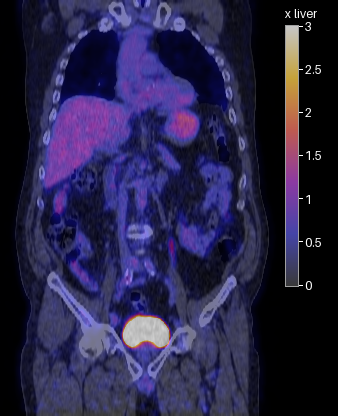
[18F]FDG PET/CT, coronal reformat; PET fused with CT.
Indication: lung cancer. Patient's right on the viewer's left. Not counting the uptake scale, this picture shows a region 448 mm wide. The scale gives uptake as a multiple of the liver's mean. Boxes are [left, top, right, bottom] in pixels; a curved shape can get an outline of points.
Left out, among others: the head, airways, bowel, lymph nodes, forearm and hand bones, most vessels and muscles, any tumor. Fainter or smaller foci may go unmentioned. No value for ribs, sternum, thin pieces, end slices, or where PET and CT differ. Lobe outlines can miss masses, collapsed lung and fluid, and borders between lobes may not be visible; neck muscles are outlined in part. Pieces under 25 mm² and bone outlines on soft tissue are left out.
The plane lies in the middle of the trunk.
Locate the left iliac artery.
At [144, 260, 154, 274] and [166, 282, 173, 302].
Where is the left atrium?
At [149, 81, 162, 102].
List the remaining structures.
Vertebra: [128, 231, 151, 237]
Pancreas: [157, 144, 179, 168]; mean uptake 0.7 times the liver's
Left common iliac vein: [131, 260, 142, 271]
Right gluteus minimus: [52, 291, 71, 331]; mean uptake 0.3 times the liver's
Left ribs: [172, 19, 184, 30] and [192, 31, 198, 40] and [205, 47, 213, 52] and [215, 56, 223, 65] and [223, 72, 228, 80] and [226, 88, 231, 99] and [229, 109, 235, 124] and [239, 138, 244, 149] and [240, 175, 245, 187]
Right atrium: [115, 84, 144, 105]; mean uptake 0.8 times the liver's
Left femur: [196, 341, 199, 346]
Portal and splenic vein: [99, 144, 121, 152] and [156, 156, 162, 162]
Right external iliac artery: [110, 313, 112, 318]
Right ribs: [100, 19, 111, 30] and [78, 31, 85, 37] and [68, 44, 74, 52] and [61, 59, 66, 68] and [56, 75, 62, 83] and [53, 94, 58, 102] and [49, 109, 55, 121] and [43, 131, 48, 143] and [39, 166, 43, 177] and [37, 197, 42, 205]
Right femur: [79, 335, 102, 356]; mean uptake 0.2 times the liver's
Left upper lobe: [158, 31, 225, 105]; mean uptake 0.2 times the liver's
Urinary bladder: [123, 316, 167, 349]; peak above 3 times the liver's mean, the top of the scale
Left external iliac artery: [174, 319, 176, 324]
Right middle lobe: [62, 75, 115, 99]; mean uptake 0.3 times the liver's
Myocardium: outline 168,75 180,75 181,78 185,78 186,81 192,84 194,91 193,102 190,105 186,105 185,108 180,108 179,112 163,112 162,108 158,108 158,106 176,106 177,103 182,103 187,96 187,91 182,83 178,83 177,80 165,80
Right gluteus medius: [37, 297, 55, 337]; mean uptake 0.2 times the liver's
Left ventricle: [158, 81, 186, 105]; mean uptake 0.8 times the liver's
Right iliopsoas: outline 111,266 113,269 113,284 107,300 107,321 105,324 97,324 88,310 84,309 81,303 71,296 67,288 78,291 88,300 98,300 106,281 107,272 and [73, 360, 85, 377]; mean uptake 0.3 times the liver's
Inferior vena cava: [117, 185, 128, 252] and [126, 103, 140, 112]
Stomach: [165, 109, 198, 146]; mean uptake 1.1 times the liver's
Right external iliac vein: [111, 316, 116, 324]
Pulmonary artery: [139, 53, 156, 74]; mean uptake 0.7 times the liver's
Left hip bone: outline 187,325 194,332 189,349 184,349 183,352 174,352 172,349 171,352 167,353 155,377 151,377 148,374 149,363 160,356 161,350 165,349 177,328 186,328; mean uptake 0.4 times the liver's
Left gluteus minimus: [224, 294, 233, 306] and [220, 313, 225, 321]
Left iliopsoas: outline 171,272 175,272 187,300 201,300 219,282 223,282 220,296 217,299 213,299 212,302 206,303 204,309 199,313 196,327 191,327 190,324 182,324 180,321 171,284 and [201, 341, 216, 368]; mean uptake 0.2 times the liver's
Left ilium: outline 232,275 235,278 234,287 228,291 223,302 220,302 219,306 216,307 209,321 206,324 200,324 199,319 203,310 208,306 208,303 212,303 221,293 227,278 231,278; mean uptake 0.3 times the liver's
Aorta: [118, 31, 145, 83] and [133, 178, 147, 212]; mean uptake 0.8 times the liver's
Liver: [45, 97, 130, 187]; here 1.0 times the whole liver's mean
Right iliac artery: [121, 269, 132, 287]
Right common iliac vein: [122, 260, 129, 271]
Left external iliac or femoral vein: [174, 322, 179, 327]
Right clavicle: [109, 3, 130, 27]; mean uptake 0.4 times the liver's
Left clavicle: [155, 3, 170, 27]; mean uptake 0.2 times the liver's
Right upper lobe: [66, 31, 118, 77]; mean uptake 0.2 times the liver's
Right hip bone: outline 51,272 55,272 58,275 59,281 65,290 71,294 77,303 80,303 80,306 83,307 97,325 108,325 109,328 113,328 126,352 140,366 141,371 135,381 133,381 133,375 128,368 125,353 121,349 116,349 115,352 106,352 103,344 96,337 88,337 87,334 84,334 81,322 76,318 75,313 67,306 61,294 48,284 48,275; mean uptake 0.4 times the liver's
Left thyroid lobe: [141, 13, 146, 21]